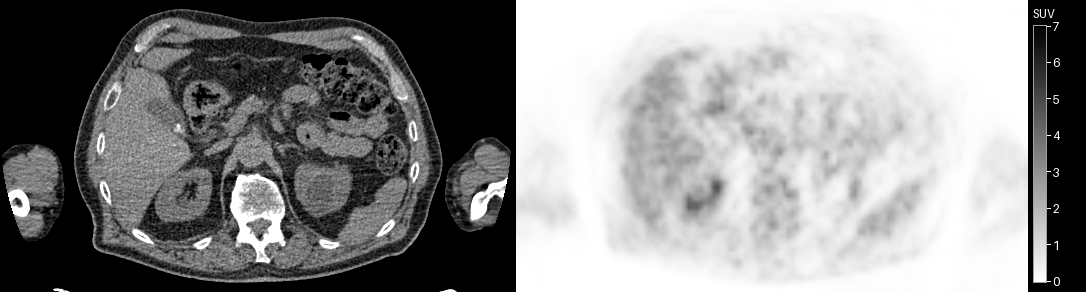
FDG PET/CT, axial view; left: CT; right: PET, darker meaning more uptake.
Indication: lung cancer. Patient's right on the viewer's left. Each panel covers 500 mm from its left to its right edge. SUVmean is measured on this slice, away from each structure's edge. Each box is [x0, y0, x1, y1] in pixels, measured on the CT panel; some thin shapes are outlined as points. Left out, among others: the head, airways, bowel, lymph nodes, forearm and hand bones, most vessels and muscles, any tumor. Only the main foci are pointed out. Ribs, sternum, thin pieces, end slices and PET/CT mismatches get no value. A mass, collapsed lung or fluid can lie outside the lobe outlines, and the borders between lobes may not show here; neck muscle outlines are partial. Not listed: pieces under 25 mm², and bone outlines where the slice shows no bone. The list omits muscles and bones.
The slice passes through the abdomen.
Outlined structures:
Left adrenal: [277, 142, 299, 154]
Gallbladder: [147, 98, 182, 125]; mean SUV 1.5
Left kidney: [294, 162, 351, 214]; mean SUV 1.1
Right kidney: [155, 169, 211, 222]; mean SUV 2.5
Liver: [104, 47, 191, 223]; mean SUV 2.2
Pancreas: [232, 95, 268, 117]; mean SUV 1.3
Spleen: [338, 178, 405, 243]; mean SUV 1.8
Stomach with its contents: [183, 81, 230, 114] and [224, 61, 245, 74]; mean SUV 2.1
Aorta: [237, 138, 267, 166]; mean SUV 1.7
IVC: [206, 139, 230, 154]
Portal or splenic vein: [226, 116, 247, 131] and [269, 118, 283, 132]
Increased uptake in or close to the right kidney lies at [172, 199, 182, 208] and [197, 182, 203, 192]; highest among them: SUV up to 4.8 here.